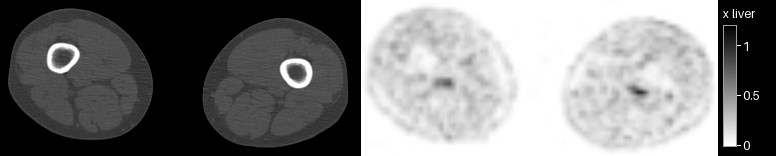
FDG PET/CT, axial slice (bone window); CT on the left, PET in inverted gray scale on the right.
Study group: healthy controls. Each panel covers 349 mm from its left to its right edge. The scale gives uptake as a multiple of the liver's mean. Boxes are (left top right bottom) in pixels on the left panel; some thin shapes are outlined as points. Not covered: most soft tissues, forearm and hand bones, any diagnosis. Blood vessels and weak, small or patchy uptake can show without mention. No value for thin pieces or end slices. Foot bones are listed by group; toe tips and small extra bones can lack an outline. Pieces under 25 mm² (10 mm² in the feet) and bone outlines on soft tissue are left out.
Thigh level.
The left femur is at (279 58 313 88), mean uptake 0.1 times the liver's. The right femur is at (46 42 80 73), mean uptake 0.1 times the liver's.